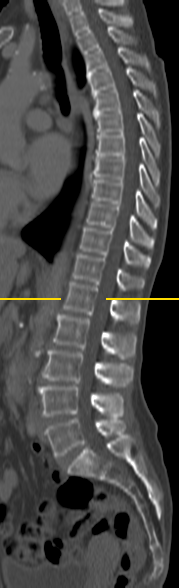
The yellow line on this side view shows where the following axial slice lies.
Level: L1.
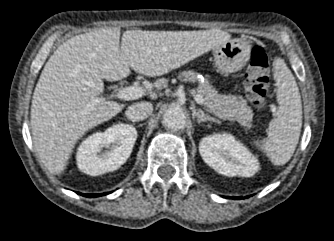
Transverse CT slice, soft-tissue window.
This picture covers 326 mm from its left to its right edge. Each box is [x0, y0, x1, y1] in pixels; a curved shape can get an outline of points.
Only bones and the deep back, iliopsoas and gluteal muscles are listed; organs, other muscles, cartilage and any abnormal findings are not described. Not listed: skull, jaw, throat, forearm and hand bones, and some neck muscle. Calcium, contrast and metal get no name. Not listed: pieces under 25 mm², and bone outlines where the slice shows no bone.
L1 at [139, 134, 195, 193]. The left rib 9 is at [293, 63, 303, 79]. Left rib 10: [303, 124, 309, 148]. Left rib 11 at [260, 181, 279, 196]. The left rib 12 is at [212, 195, 226, 202]. Right rib 10: [23, 123, 31, 146]. Right rib 11: [61, 189, 77, 197]. Right rib 12: [107, 189, 120, 199]. Left paraspinal muscles at [170, 190, 232, 219]. The right paraspinal muscles are at [100, 190, 160, 216].